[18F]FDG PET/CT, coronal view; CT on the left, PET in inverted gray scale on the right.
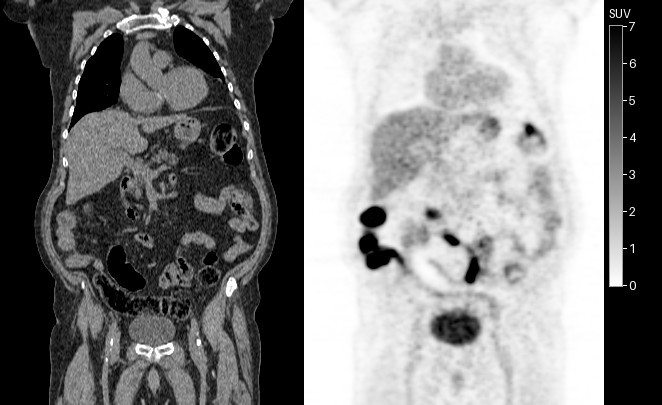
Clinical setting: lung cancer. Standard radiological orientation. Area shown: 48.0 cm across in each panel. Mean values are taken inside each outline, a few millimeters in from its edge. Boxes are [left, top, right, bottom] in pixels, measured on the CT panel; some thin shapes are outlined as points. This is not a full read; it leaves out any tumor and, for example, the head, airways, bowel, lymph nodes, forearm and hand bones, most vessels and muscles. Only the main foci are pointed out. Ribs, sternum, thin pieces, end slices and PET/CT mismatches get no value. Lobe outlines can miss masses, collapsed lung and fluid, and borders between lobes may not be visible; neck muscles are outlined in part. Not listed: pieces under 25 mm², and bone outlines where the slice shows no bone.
The plane lies in the middle of the trunk.
| Structure | Location | Uptake |
|---|---|---|
| urinary bladder | [129, 315, 174, 346] | peak above SUV 7, the top of the scale |
| liver | [65, 111, 184, 203] | SUVmean 2.8 |
| right lower lobe | [70, 114, 83, 126] | - |
| right middle lobe | [73, 73, 119, 115] | SUVmean 0.4 |
| left upper lobe | [174, 26, 223, 80] | SUVmean 0.5 |
| right upper lobe | [79, 34, 121, 83] | SUVmean 0.5 |
| pancreas | [142, 148, 177, 166] and [131, 171, 144, 198] | SUVmean 1.3 |
| stomach | [174, 116, 200, 145] | SUVmean 3.0; in or next to it: peak SUV 5.0 in this picture |
| myocardium | outline 175,66 195,67 200,71 206,82 207,95 199,104 189,110 172,110 164,104 164,101 159,96 160,94 165,97 173,105 187,105 199,95 199,82 188,70 181,70 172,76 166,76 166,71 | SUVmean 1.3 |
| right atrium | [120, 73, 158, 108] | SUVmean 2.1 |
| left ventricle | [157, 71, 199, 104] | SUVmean 2.1 |
| aorta | [130, 39, 160, 87] | SUVmean 1.9 |
| left external iliac or femoral artery | outline 192,317 195,317 198,338 203,353 199,353 198,351 196,342 197,337 191,325 | - |
| right external iliac or femoral artery | [104, 321, 116, 355] | - |
| left external iliac or femoral vein | [188, 328, 197, 357] | SUVmean 1.8 |
| right femoral vein | [111, 330, 119, 357] | SUVmean 1.6 |
| inferior vena cava | [131, 111, 138, 117] | - |
| portal and splenic vein | outline 119,150 126,152 135,161 152,171 155,171 161,163 165,163 167,166 163,170 159,170 155,175 145,177 124,164 117,155 | SUVmean 2.1 |
| pulmonary artery | [152, 51, 168, 66] | SUVmean 2.0 |
| left iliopsoas | [201, 283, 224, 350] | SUVmean 0.9 |
| right iliopsoas | [87, 300, 102, 335] | - |
| left pubic bone | [154, 343, 173, 359] | SUVmean 1.3 |
| left ilium | [225, 276, 236, 295] | SUVmean 1.2 |
| right pubic bone | [135, 343, 152, 357] | SUVmean 1.2 |
| right ilium | [81, 281, 83, 288] | - |
| left clavicle | [158, 7, 167, 18] | - |
| sternum | [126, 13, 163, 31] | - |
| right ribs | [103, 30, 110, 36] and [91, 47, 95, 53] and [81, 60, 85, 68] and [75, 75, 79, 83] and [72, 90, 76, 98] and [70, 107, 73, 115] and [63, 129, 67, 138] and [63, 157, 67, 164] | - |
| left ribs | [171, 15, 179, 25] and [186, 24, 193, 29] and [203, 37, 207, 44] and [213, 51, 218, 59] and [221, 67, 226, 74] and [229, 82, 231, 91] and [234, 99, 239, 108] and [243, 122, 247, 130] and [248, 150, 251, 156] | - |
A focus of increased uptake lies in the lower chest or upper abdomen, left of the midline, at [221, 124, 234, 136]; peak above SUV 7, the top of the scale.
Further areas of uptake in the abdomen or pelvis: [54, 206, 100, 269], [159, 247, 178, 284], [139, 232, 155, 245], [122, 210, 135, 218], [174, 240, 181, 246] and [201, 266, 204, 273]; brightest of these: peak above SUV 7, the top of the scale.